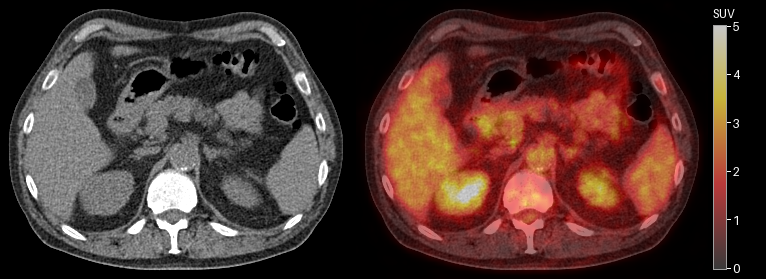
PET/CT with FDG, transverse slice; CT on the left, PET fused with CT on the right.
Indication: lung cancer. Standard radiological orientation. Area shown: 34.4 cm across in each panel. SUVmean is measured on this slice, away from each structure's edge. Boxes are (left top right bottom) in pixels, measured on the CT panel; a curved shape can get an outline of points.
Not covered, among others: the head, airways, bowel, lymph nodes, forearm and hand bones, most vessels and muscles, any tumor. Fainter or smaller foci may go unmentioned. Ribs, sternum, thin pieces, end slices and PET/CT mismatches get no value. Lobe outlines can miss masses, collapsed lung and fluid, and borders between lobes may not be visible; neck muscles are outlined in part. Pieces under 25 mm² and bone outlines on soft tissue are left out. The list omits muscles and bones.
Abdomen.
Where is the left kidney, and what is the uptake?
At (222 176 258 206); mean SUV 3.1, similar to the liver.
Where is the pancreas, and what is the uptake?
At (145 96 215 133) and (217 133 230 142); mean SUV 2.0, below the liver.
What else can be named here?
Spleen: (267 125 318 213); mean SUV 2.3, similar to the liver
Gallbladder: (74 77 95 109); mean SUV 1.6, below the liver
Left adrenal: (203 145 225 161)
IVC: (136 147 158 155)
Liver: (26 53 112 219) and (113 45 136 55); mean SUV 2.7
Right adrenal: (131 154 139 159)
Stomach with its contents: (119 59 201 110); mean SUV 0.6, well below the liver
Portal or splenic vein: (151 119 167 132) and (176 113 189 121)
Right kidney: (80 170 133 215); mean SUV 3.9, above the liver
Aorta: (170 142 196 167); mean SUV 2.6, similar to the liver
Increased uptake in or close to the right kidney lies at (91 179 126 203); peak above the display maximum of SUV 5.